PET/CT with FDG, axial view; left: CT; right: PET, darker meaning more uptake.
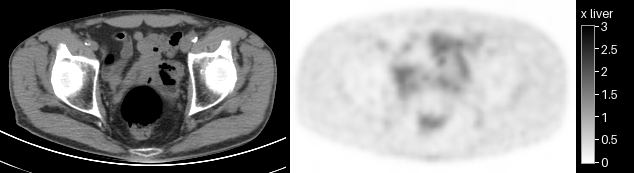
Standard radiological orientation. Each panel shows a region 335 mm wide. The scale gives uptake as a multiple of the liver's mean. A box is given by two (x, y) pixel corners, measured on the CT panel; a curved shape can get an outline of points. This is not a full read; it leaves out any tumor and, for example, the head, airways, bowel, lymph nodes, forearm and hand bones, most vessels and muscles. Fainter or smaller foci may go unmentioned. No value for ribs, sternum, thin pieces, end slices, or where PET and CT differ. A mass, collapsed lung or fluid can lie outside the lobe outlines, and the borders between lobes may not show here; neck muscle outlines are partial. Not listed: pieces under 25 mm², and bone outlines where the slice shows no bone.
Pelvic level.
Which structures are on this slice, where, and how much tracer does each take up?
Left external iliac or femoral artery at (190, 35)-(197, 42). Right external iliac or femoral artery: (85, 39)-(91, 45). The left external iliac or femoral vein is at (181, 38)-(191, 52). Right external iliac or femoral vein at (90, 42)-(98, 50). The left gluteus maximus is at outline (265, 96) (263, 115) (248, 130) (187, 150) (178, 151) (174, 148) (180, 140) (198, 128) (220, 118) (241, 114) (252, 102), mean uptake 0.4 times the liver's. Right gluteus maximus, outline (19, 95) (32, 101) (46, 113) (61, 115) (95, 129) (117, 145) (119, 151) (97, 148) (37, 126) (27, 117), mean uptake 0.3 times the liver's. The left gluteus medius is at (241, 48)-(270, 108), mean uptake 0.4 times the liver's. The right gluteus medius is at (12, 49)-(43, 103), mean uptake 0.4 times the liver's. The left gluteus minimus is at (233, 44)-(250, 96), mean uptake 0.4 times the liver's. Right gluteus minimus, (36, 48)-(55, 98), mean uptake 0.3 times the liver's. Left iliopsoas (193, 27)-(238, 51): mean uptake 0.5 times the liver's. Right iliopsoas (48, 30)-(90, 56): mean uptake 0.4 times the liver's. The left ilium and acetabulum are at (188, 41)-(235, 114), mean uptake 0.3 times the liver's. Right ilium and acetabulum (52, 44)-(100, 117): mean uptake 0.2 times the liver's. Coccyx or lowest sacrum at (126, 148)-(160, 156). The left femur is at (208, 71)-(228, 88). Right femur at (61, 72)-(79, 90).